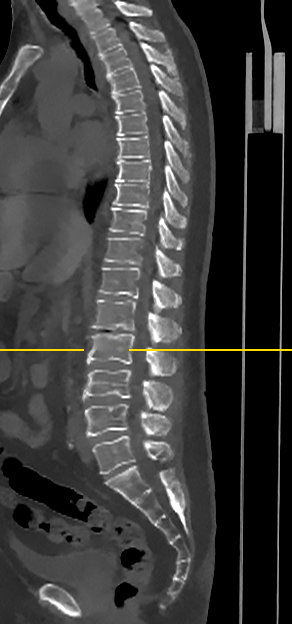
Sagittal CT along the spine; the yellow line, broken over the vertebra, marks the level of the next picture.
Level: L2.
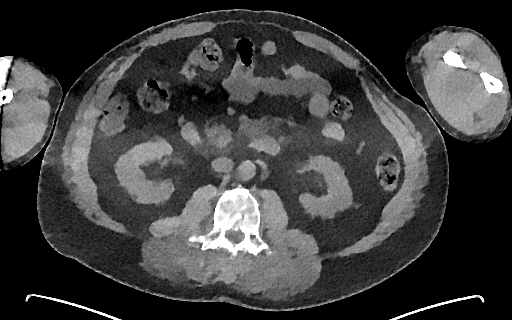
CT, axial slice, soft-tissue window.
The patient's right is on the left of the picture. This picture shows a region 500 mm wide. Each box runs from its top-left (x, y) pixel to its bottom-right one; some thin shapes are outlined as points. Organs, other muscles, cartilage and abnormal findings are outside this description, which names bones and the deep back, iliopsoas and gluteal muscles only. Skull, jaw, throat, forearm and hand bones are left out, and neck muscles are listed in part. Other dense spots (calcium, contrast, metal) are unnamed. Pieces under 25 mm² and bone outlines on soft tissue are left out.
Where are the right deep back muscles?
At (146, 239) to (227, 281).
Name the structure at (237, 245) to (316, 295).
Left deep back muscles.
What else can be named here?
Left psoas: (261, 191) to (285, 235)
L2 vertebra: (201, 187) to (263, 263)
Right psoas: (181, 187) to (213, 231)